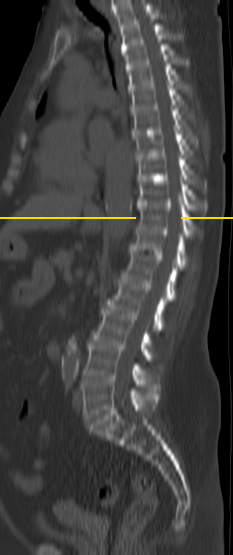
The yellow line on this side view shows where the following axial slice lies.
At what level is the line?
The slice is at T11.
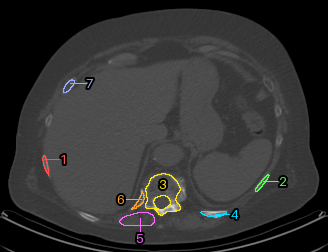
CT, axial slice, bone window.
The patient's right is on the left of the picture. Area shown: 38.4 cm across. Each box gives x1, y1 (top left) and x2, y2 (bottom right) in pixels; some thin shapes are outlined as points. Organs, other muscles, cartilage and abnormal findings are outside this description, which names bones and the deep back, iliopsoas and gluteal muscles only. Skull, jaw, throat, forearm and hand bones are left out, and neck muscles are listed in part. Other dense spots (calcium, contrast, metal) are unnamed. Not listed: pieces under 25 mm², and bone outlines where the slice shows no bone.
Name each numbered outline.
1: right rib
2: left rib
3: T11 vertebra
4: left rib
5: right deep back muscles
6: right rib
7: right rib
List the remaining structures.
Left deep back muscles: x1=164 y1=214 x2=207 y2=229
Right ribs: x1=45 y1=114 x2=51 y2=126 and x1=78 y1=211 x2=98 y2=221
Left ribs: x1=276 y1=105 x2=280 y2=116 and x1=276 y1=135 x2=281 y2=146